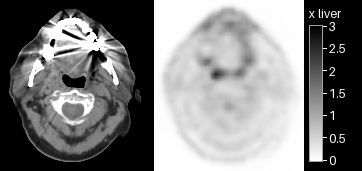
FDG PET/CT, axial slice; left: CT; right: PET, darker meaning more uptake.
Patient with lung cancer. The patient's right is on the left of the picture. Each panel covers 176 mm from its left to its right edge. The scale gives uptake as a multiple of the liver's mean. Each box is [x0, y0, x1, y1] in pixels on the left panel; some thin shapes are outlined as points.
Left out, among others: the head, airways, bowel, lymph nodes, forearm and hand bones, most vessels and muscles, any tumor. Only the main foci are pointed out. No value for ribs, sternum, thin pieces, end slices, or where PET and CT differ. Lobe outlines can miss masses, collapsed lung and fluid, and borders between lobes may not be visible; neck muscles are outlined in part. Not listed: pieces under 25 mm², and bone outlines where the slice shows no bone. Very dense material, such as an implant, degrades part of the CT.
Level of the upper cervical spine.
[{"structure": "cervical vertebrae (parts of two levels)", "location": "[46, 90, 93, 113] and [67, 120, 73, 124]"}]
There is a focus of increased uptake at the level of the upper neck, right of the midline, in front of the spine (peak uptake 2.5 times the liver's mean), at [57, 68, 73, 79]. Focal uptake at the level of the upper neck, right of the midline, in front of the spine, at [49, 59, 56, 64]: peak uptake 1.7 times the liver's mean. A focus of increased uptake lies at the level of the upper neck, left of the midline, in front of the spine, at [80, 68, 89, 75]; peak uptake 1.7 times the liver's mean. Focal uptake at the level of the upper neck, left of the midline, in front of the spine, at [90, 55, 97, 64]: peak uptake 1.6 times the liver's mean. There is a focus of increased uptake at the level of the upper neck, over 4 cm in front of the spine, near the midline (peak uptake 1.5 times the liver's mean), at [73, 22, 80, 28].